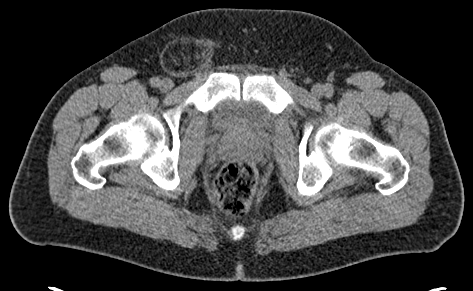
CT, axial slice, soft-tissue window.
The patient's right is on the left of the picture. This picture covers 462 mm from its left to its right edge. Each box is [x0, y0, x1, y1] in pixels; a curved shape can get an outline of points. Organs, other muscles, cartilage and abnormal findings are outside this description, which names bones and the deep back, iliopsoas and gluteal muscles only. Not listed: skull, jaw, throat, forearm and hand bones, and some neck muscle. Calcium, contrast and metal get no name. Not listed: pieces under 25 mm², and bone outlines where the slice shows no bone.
Pelvis.
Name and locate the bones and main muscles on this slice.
[{"structure": "left acetabulum and ischium", "location": "[296, 129, 331, 195]"}, {"structure": "left pubic bone", "location": "[243, 75, 289, 112]"}, {"structure": "right acetabulum and ischium", "location": "[141, 107, 180, 189]"}, {"structure": "right pubic bone", "location": "[187, 73, 239, 111]"}, {"structure": "coccyx or lowest sacrum", "location": "[232, 226, 243, 239]"}, {"structure": "left femur", "location": "[314, 122, 409, 194]"}, {"structure": "right femur", "location": "[71, 113, 165, 189]"}, {"structure": "left gluteus maximus", "location": "[260, 187, 423, 249]"}, {"structure": "right gluteus maximus", "location": "[58, 186, 211, 246]"}, {"structure": "left iliopsoas", "location": "[337, 92, 372, 131]"}, {"structure": "right iliopsoas", "location": "[118, 81, 148, 111]"}]